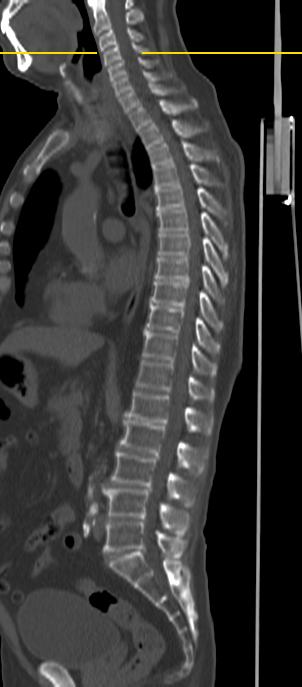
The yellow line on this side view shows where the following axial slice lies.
The line runs through the body of C4.
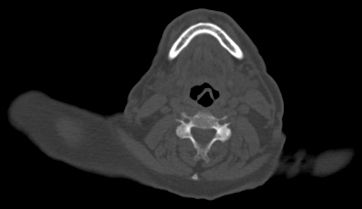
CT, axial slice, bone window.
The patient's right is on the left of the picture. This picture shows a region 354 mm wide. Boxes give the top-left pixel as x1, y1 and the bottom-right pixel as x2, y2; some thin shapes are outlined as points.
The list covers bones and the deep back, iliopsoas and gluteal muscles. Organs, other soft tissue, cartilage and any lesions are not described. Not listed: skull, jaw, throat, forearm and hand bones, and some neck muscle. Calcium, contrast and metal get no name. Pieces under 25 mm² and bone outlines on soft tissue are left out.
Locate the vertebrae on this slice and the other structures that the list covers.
C4 vertebra: x1=176 y1=112 x2=230 y2=160.